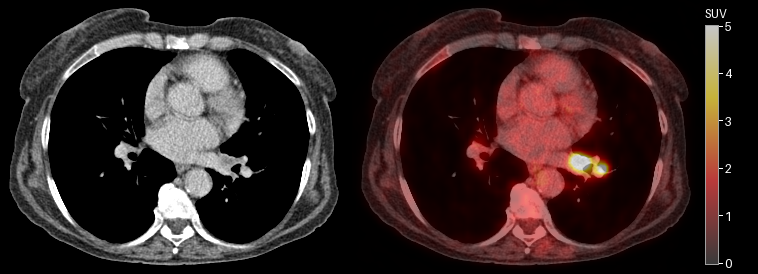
[18F]FDG PET/CT, axial view; left: CT; right: fused PET/CT.
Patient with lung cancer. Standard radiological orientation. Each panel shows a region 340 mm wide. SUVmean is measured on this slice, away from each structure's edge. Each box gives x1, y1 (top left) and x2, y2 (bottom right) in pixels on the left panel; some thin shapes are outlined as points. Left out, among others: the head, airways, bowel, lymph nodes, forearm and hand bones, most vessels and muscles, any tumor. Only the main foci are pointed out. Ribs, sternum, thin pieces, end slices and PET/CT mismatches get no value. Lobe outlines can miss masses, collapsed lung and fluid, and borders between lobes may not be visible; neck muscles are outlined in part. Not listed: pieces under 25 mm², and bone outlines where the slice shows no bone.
The slice passes through the chest.
The left lower lobe is at x1=197 y1=139 x2=307 y2=241, SUVmean 0.3. Right lower lobe, x1=49 y1=131 x2=175 y2=241, SUVmean 0.3. The right middle lobe is at x1=51 y1=48 x2=172 y2=147, SUVmean 0.3. Left upper lobe, x1=222 y1=50 x2=307 y2=152, SUVmean 0.3. Myocardium x1=208 y1=87 x2=247 y2=124: SUVmean 1.3. The left atrium is at x1=153 y1=117 x2=218 y2=160, SUVmean 1.4. Right atrium, x1=142 y1=73 x2=164 y2=116, SUVmean 1.2. Right ventricle, x1=174 y1=54 x2=230 y2=92, SUVmean 1.3. The aorta is at x1=166 y1=84 x2=199 y2=115 and x1=185 y1=168 x2=212 y2=197, SUVmean 1.6. The left deep back muscles are at x1=182 y1=239 x2=216 y2=255, SUVmean 1.2. Right deep back muscles x1=143 y1=238 x2=170 y2=255: SUVmean 0.8. Sternum at x1=167 y1=38 x2=188 y2=48. Vertebrae (parts of two levels): x1=158 y1=186 x2=194 y2=218 and x1=161 y1=227 x2=170 y2=232 and x1=184 y1=227 x2=191 y2=232 and x1=160 y1=232 x2=193 y2=244. Right ribs: x1=63 y1=54 x2=92 y2=78 and x1=42 y1=117 x2=48 y2=149 and x1=48 y1=179 x2=73 y2=224 and x1=133 y1=211 x2=161 y2=243. Left ribs at x1=271 y1=61 x2=299 y2=84 and x1=307 y1=111 x2=315 y2=133 and x1=296 y1=161 x2=309 y2=201 and x1=192 y1=215 x2=218 y2=242.
A focus of increased uptake lies in the left lung field, in or next to the left lower lobe, at x1=216 y1=152 x2=256 y2=174; peak above SUV 5, the top of the scale.